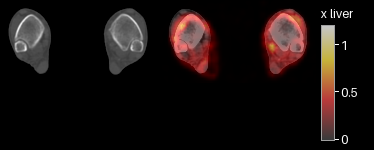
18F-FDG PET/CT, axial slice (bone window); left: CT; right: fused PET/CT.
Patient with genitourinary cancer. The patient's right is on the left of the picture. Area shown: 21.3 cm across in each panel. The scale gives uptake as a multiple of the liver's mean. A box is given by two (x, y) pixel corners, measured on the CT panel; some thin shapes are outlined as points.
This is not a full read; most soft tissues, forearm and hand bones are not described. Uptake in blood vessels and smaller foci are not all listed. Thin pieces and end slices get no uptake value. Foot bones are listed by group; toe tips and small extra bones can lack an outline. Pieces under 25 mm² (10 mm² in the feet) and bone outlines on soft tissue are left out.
Lower legs.
[{"structure": "left fibula", "location": "(130, 40)-(143, 51)", "uptake": "mean uptake 0.2 times the liver's"}, {"structure": "right fibula", "location": "(14, 40)-(27, 52)", "uptake": "mean uptake 0.4 times the liver's"}, {"structure": "left tibia", "location": "(109, 13)-(142, 50)", "uptake": "mean uptake 0.1 times the liver's"}, {"structure": "right tibia", "location": "(14, 14)-(44, 48)", "uptake": "mean uptake 0.2 times the liver's"}]